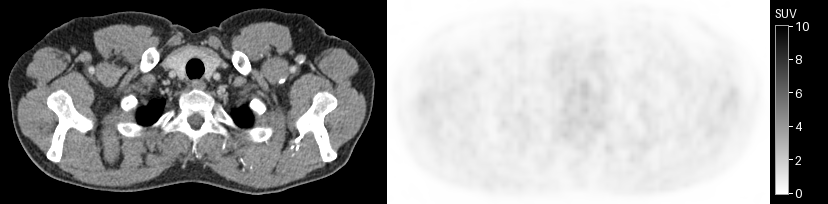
FDG PET/CT, transverse slice; left: CT; right: PET, darker meaning more uptake.
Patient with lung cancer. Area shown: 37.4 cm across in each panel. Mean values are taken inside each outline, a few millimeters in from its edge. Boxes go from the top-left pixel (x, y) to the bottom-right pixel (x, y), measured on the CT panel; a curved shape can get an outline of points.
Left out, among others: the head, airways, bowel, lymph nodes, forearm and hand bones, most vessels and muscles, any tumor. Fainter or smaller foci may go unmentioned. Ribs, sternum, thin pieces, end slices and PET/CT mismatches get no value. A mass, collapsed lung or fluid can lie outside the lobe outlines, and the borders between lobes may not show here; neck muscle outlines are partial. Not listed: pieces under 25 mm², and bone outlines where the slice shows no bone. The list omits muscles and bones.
Level of the thoracic inlet.
On this slice:
Left upper lobe: (234, 106) to (251, 125)
Right upper lobe: (137, 100) to (164, 124)
Left thyroid lobe: (192, 48) to (220, 79); SUVmean 1.3
Right thyroid lobe: (166, 48) to (191, 78); SUVmean 1.3